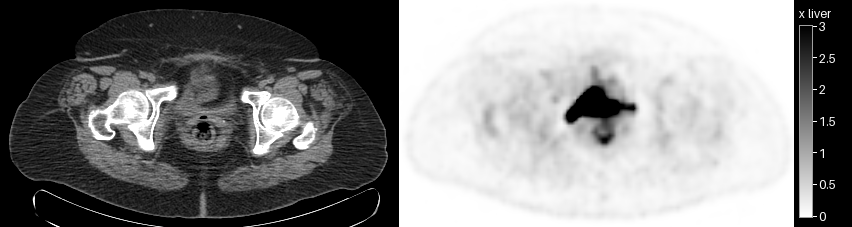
PET/CT with FDG, axial view; CT on the left, PET in inverted gray scale on the right.
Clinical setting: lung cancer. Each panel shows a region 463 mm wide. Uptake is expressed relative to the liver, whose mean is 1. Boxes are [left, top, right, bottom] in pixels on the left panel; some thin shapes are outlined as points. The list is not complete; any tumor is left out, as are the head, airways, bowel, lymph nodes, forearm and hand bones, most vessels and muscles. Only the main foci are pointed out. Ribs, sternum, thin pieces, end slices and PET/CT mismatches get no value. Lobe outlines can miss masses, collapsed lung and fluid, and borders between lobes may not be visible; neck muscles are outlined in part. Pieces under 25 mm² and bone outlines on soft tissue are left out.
Pelvis.
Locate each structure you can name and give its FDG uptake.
Structures:
- Bladder: [175, 77, 236, 115]; peak above the display maximum of 3 x liver
- Left femoral artery: [267, 76, 273, 82]
- Right femoral artery: [140, 72, 146, 77]
- Left femoral vein: [258, 80, 266, 88]
- Right femoral vein: [147, 73, 154, 81]
- Left gluteus maximus: [221, 142, 329, 191]; about 0.3 x liver
- Right gluteus maximus: [81, 139, 184, 189]; about 0.3 x liver
- Left iliopsoas muscle: [273, 77, 299, 94]; about 0.3 x liver
- Right iliopsoas muscle: [113, 72, 139, 86]; about 0.5 x liver
- Left acetabulum, superior pubic ramus and ischium: [242, 91, 281, 154]; about 0.6 x liver
- Right acetabulum, superior pubic ramus and ischium: outline 170,86 175,88 176,94 159,105 152,130 153,148 143,149 129,126 151,116 153,108 146,95 147,90; about 0.8 x liver
- Left femur: [261, 97, 316, 148]; about 0.4 x liver
- Right femur: [88, 90, 148, 139]; about 0.6 x liver
On PET there is increased uptake at [167, 85, 236, 143], in or next to the bladder (peak above the display maximum of 3 x liver).